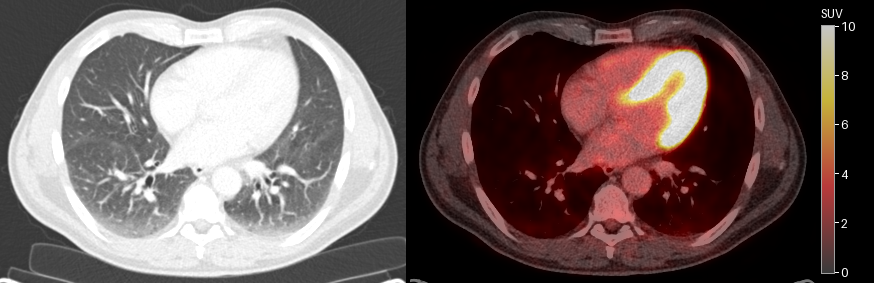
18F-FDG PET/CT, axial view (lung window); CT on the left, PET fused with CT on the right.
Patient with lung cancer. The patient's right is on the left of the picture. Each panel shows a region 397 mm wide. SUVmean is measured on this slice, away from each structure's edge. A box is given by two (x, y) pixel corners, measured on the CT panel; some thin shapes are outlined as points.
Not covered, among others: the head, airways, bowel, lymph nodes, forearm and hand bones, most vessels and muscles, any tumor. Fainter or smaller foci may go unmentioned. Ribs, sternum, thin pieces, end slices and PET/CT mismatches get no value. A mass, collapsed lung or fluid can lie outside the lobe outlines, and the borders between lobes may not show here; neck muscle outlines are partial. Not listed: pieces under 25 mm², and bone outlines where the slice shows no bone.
Thoracic level.
Left lower lobe, (224, 133)-(343, 237), SUVmean about 1.2. Right lower lobe, (64, 137)-(196, 238), SUVmean about 1.2. Right middle lobe (61, 33)-(200, 149): SUVmean about 0.8. The left upper lobe is at (264, 36)-(343, 153), SUVmean about 0.9. Myocardium outline (266, 51) (280, 51) (291, 57) (299, 83) (296, 100) (285, 121) (266, 140) (254, 143) (250, 134) (263, 127) (283, 103) (287, 89) (286, 67) (277, 60) (267, 61) (242, 95) (217, 98) (217, 94) (246, 65): over SUV 10, where the scale ends. The left atrium is at (178, 117)-(249, 164), SUVmean about 2.7. Right atrium, (150, 74)-(200, 130), SUVmean about 2.4. Left ventricle (214, 61)-(286, 135): SUVmean about 8.2. Right ventricle, (180, 45)-(265, 100), SUVmean about 3.3. Aorta, (212, 167)-(240, 195), SUVmean about 2.4. Left deep back muscles, (207, 241)-(254, 261), SUVmean about 1.1. Right deep back muscles (152, 238)-(194, 261): SUVmean about 1.1. Sternum at (183, 29)-(221, 43). Vertebrae (parts of three levels) (184, 185)-(219, 223) and (184, 225)-(193, 230) and (181, 230)-(222, 244) and (197, 247)-(203, 257): SUVmean about 2.4. Right ribs: (80, 31)-(106, 55) and (58, 79)-(68, 104) and (53, 133)-(63, 163) and outline (67, 190) (71, 190) (79, 199) (91, 216) (97, 232) (106, 240) (84, 223) (73, 207) and (160, 213)-(184, 237). The left ribs are at (314, 44)-(339, 76) and (344, 99)-(353, 130) and (335, 154)-(348, 189) and outline (324, 210) (326, 212) (320, 223) (305, 238) (297, 243) (281, 246) (283, 242) (310, 224) and (219, 215)-(233, 234).